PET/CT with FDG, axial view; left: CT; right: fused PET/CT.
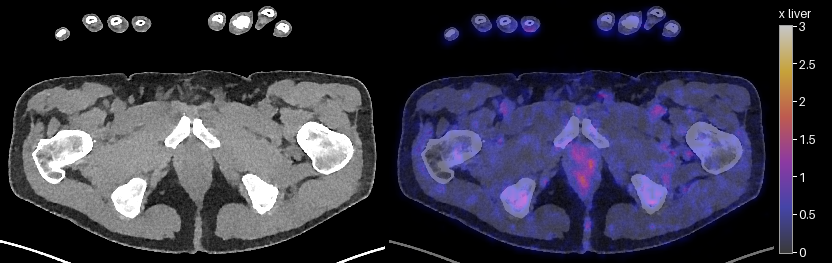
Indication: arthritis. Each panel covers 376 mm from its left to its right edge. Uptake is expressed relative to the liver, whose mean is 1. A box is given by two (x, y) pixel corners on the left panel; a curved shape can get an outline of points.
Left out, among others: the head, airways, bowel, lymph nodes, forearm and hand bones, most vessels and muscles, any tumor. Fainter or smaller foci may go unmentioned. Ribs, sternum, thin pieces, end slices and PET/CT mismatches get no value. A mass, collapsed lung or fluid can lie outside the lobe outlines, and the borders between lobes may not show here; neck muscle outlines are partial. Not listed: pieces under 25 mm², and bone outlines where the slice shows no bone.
The slice passes through the pelvis.
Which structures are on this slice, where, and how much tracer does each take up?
The left gluteus maximus is at outline (349, 172) (355, 175) (355, 185) (347, 196) (292, 227) (259, 236) (225, 238) (220, 233) (220, 215) (225, 209) (244, 209) (257, 217) (264, 217) (282, 208) (306, 183), mean uptake 0.3 times the liver's. Right gluteus maximus outline (39, 180) (48, 185) (74, 182) (87, 186) (115, 215) (126, 220) (138, 219) (154, 209) (168, 209) (176, 215) (178, 227) (167, 236) (143, 236) (108, 227) (78, 208) (48, 198) (35, 185): mean uptake 0.3 times the liver's. Left iliopsoas, (282, 108)-(305, 127), mean uptake 0.3 times the liver's. Right iliopsoas, (75, 108)-(105, 128), mean uptake 0.4 times the liver's. Left ischium (243, 174)-(277, 215): mean uptake 0.7 times the liver's. The left pubic bone is at (192, 116)-(222, 153), mean uptake 0.5 times the liver's. The right ischium is at (111, 179)-(146, 218), mean uptake 0.7 times the liver's. Right pubic bone (164, 114)-(189, 149): mean uptake 0.5 times the liver's. The left femur is at (296, 121)-(352, 173), mean uptake 0.4 times the liver's. Right femur (32, 130)-(93, 182): mean uptake 0.3 times the liver's.